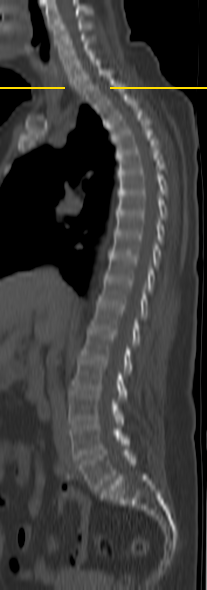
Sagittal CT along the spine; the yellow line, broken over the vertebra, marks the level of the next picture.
The line runs through the body of C7.
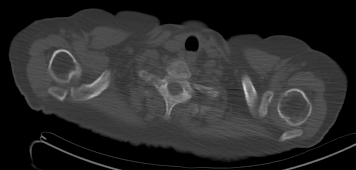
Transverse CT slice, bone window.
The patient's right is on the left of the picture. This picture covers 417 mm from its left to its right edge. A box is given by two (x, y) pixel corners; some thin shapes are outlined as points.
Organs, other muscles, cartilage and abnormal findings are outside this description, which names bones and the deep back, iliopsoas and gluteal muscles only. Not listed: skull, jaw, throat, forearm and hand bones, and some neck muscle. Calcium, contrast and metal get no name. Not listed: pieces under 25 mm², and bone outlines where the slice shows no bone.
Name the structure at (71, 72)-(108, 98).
Right clavicle.
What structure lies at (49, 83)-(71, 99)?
Right scapula.
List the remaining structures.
Part of T1: outline (150, 77) (186, 81) (194, 93) (188, 99) (176, 103) (166, 119) (166, 102) (158, 89) (146, 81)
Part of T2: (189, 104)-(196, 112)
Right humerus: (48, 48)-(79, 84)
Right 1st rib: (139, 70)-(154, 81)
Left humerus: (277, 88)-(311, 126)
Left 1st rib: (193, 82)-(218, 97)
Left clavicle: (243, 78)-(258, 113)
Left scapula: (257, 92)-(272, 119) and (282, 127)-(301, 139)
Left deep back muscles: (173, 104)-(192, 123)
C7 vertebra: (166, 61)-(194, 78)
Left 2nd rib: (200, 104)-(211, 113)
Right deep back muscles: (146, 92)-(164, 116)